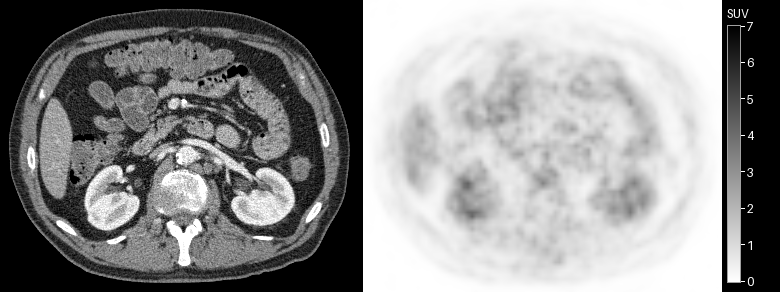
[18F]FDG PET/CT, transverse slice; CT on the left, PET in inverted gray scale on the right.
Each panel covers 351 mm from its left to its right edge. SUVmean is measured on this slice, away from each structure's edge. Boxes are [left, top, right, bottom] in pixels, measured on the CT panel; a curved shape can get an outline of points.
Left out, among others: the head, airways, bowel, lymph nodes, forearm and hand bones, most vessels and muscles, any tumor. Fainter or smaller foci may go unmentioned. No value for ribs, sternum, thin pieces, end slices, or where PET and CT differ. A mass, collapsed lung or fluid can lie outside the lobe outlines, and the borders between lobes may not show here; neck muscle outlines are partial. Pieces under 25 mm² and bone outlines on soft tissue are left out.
Abdominal level.
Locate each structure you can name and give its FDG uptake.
Structures:
- Left kidney: [232, 168, 294, 224]; SUVmean about 2.4, above the liver
- Right kidney: [84, 165, 138, 229]; SUVmean about 2.6, above the liver
- Liver: [39, 98, 72, 198]; SUVmean about 1.9
- Pancreas: [147, 116, 178, 138]; SUVmean about 1.2, below the liver
- Aorta: [176, 145, 197, 164]; SUVmean about 1.9, similar to the liver
- Inferior vena cava: [152, 145, 163, 155]
- Left deep back muscles: [192, 230, 264, 266]; SUVmean about 0.8
- Right deep back muscles: [98, 235, 177, 267]; SUVmean about 0.8
- Left psoas: [210, 185, 218, 215]
- Right psoas: [145, 202, 154, 221]
- Vertebrae (parts of two levels): [162, 170, 206, 198] and [195, 219, 201, 231] and [167, 221, 172, 226] and [170, 225, 197, 264]
- Right ribs: [28, 147, 34, 167] and [56, 221, 75, 234] and [107, 236, 124, 243]
- Left ribs: [321, 124, 328, 146] and [307, 202, 320, 221] and [255, 236, 272, 240]